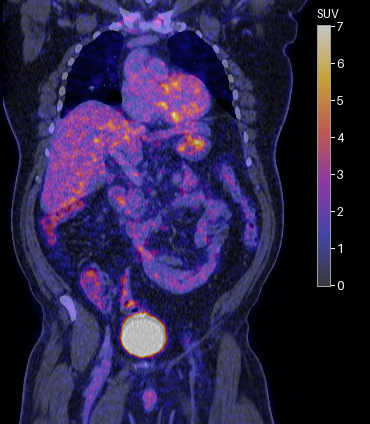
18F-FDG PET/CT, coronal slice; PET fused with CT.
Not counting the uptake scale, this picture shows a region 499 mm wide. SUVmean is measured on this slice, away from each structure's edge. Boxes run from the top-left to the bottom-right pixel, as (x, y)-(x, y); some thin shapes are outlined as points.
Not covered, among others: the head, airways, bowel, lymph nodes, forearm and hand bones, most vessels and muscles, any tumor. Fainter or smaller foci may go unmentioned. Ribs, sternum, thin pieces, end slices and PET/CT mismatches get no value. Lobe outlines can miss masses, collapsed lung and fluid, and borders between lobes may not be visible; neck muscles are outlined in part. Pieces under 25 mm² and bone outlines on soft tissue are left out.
The plane lies in the middle of the trunk.
| Structure | Location | Uptake |
|---|---|---|
| urinary bladder | (122, 321)-(161, 355) | peak above SUV 7, the top of the scale |
| liver | outline (83, 101) (99, 101) (111, 107) (123, 116) (126, 123) (131, 124) (138, 133) (144, 133) (152, 137) (155, 136) (155, 133) (164, 129) (182, 128) (183, 126) (193, 126) (194, 124) (203, 124) (209, 129) (209, 132) (206, 134) (205, 132) (191, 130) (190, 132) (174, 134) (161, 140) (153, 140) (152, 142) (145, 142) (141, 138) (142, 160) (135, 166) (127, 160) (123, 151) (105, 149) (102, 155) (107, 177) (102, 185) (56, 211) (45, 213) (40, 207) (40, 197) (49, 156) (51, 155) (49, 150) (51, 149) (51, 139) (55, 124) | SUVmean 2.7 away from the foci |
| right lower lobe | outline (82, 99) (85, 100) (77, 102) (61, 117) (65, 103) (71, 103) (72, 101) (81, 101) | - |
| right middle lobe | (65, 73)-(120, 104) | SUVmean 0.6 |
| left upper lobe | (168, 32)-(234, 117) | SUVmean 0.7 |
| right upper lobe | (68, 32)-(123, 76) | SUVmean 0.8 |
| pancreas | (124, 188)-(146, 219) and (179, 167)-(196, 190) | SUVmean 2.0 |
| stomach | (175, 131)-(210, 162) | SUVmean 3.3; within 1 cm of its outline or inside it: peak SUV 6.8 in this picture |
| myocardium | outline (177, 73) (191, 73) (199, 77) (205, 84) (211, 99) (211, 106) (203, 117) (182, 125) (174, 125) (163, 121) (158, 117) (155, 110) (156, 105) (164, 113) (174, 118) (189, 118) (204, 108) (204, 94) (200, 86) (192, 80) (179, 80) (168, 89) (160, 87) (160, 84) (165, 79) | SUVmean 3.0 |
| right atrium | (120, 81)-(154, 121) | SUVmean 1.8 |
| left ventricle | (153, 81)-(204, 117) | SUVmean 3.1 |
| aorta | (124, 49)-(156, 97) | SUVmean 2.2 |
| right external iliac or femoral artery | (98, 328)-(109, 357) | - |
| right femoral artery | (94, 366)-(97, 372) | - |
| left femoral vein | (190, 358)-(192, 363) | - |
| right external iliac or femoral vein | (98, 347)-(111, 376) | SUVmean 1.9 |
| inferior vena cava | (135, 122)-(145, 132) | - |
| portal and splenic vein | outline (107, 150) (121, 152) (135, 172) (142, 178) (142, 185) (139, 187) (135, 185) (122, 172) (115, 159) (110, 157) and (171, 174)-(180, 183) | SUVmean 2.0 |
| pulmonary artery | (146, 58)-(166, 80) | SUVmean 1.9 |
| right iliopsoas | (71, 308)-(97, 369) | SUVmean 0.7 |
| right ilium | (60, 295)-(75, 320) | SUVmean 1.6 |
| left clavicle | (158, 11)-(171, 23) | SUVmean 1.8 |
| right clavicle | (119, 9)-(139, 27) | SUVmean 2.1 |
| sternum | (138, 19)-(165, 31) | - |
| right ribs | (110, 23)-(119, 31) and (93, 32)-(98, 38) and (75, 45)-(81, 52) and (68, 58)-(73, 65) and (62, 73)-(67, 78) and (59, 86)-(64, 95) and (57, 101)-(61, 110) and (49, 124)-(52, 132) and (45, 150)-(48, 157) | - |
| left ribs | (175, 23)-(184, 31) and (196, 32)-(201, 37) and (212, 45)-(217, 52) and (222, 60)-(227, 67) and (228, 75)-(232, 82) and (232, 90)-(236, 98) and (235, 107)-(239, 119) and (244, 133)-(246, 142) and (247, 159)-(250, 166) | - |
On PET there is increased uptake at (119, 311)-(166, 357), in or next to the urinary bladder (peak above SUV 7, the top of the scale).
There is a focus of increased uptake in the liver (peak SUV 5.0 in this picture), at (69, 197)-(75, 203). Focal uptake in the liver, at (79, 182)-(82, 185): peak SUV 4.6 in this picture. A focus of increased uptake lies in the liver, at (72, 189)-(79, 192); peak SUV 4.5 in this picture. There is a focus of increased uptake in the liver (peak SUV 4.5 in this picture), at (63, 203)-(65, 205).
There is also increased uptake at (88, 272)-(92, 275) (peak SUV 4.7 in this picture), outside the named organs. Uptake is also increased at (117, 197)-(123, 205) (peak SUV 4.7 in this picture).